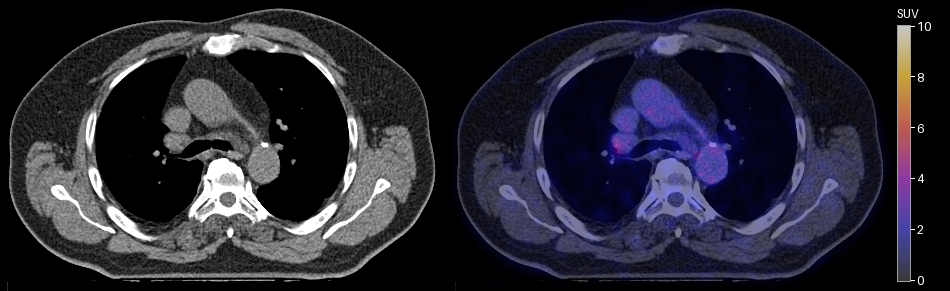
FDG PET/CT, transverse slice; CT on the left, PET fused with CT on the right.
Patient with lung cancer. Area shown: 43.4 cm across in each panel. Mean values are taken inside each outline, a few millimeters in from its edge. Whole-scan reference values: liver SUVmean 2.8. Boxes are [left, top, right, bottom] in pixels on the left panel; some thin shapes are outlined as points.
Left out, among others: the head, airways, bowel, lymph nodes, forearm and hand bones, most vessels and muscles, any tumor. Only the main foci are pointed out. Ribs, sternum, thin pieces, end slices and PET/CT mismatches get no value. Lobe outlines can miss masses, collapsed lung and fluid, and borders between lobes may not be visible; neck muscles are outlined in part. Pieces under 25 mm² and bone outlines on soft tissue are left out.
The slice passes through the chest.
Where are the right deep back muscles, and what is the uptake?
At [182, 215, 224, 247]; SUVmean about 0.8.
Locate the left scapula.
Outline 379,179 386,180 389,183 388,187 377,193 370,203 353,219 339,226 329,235 324,236 332,226 349,219 367,204.
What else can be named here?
Left lower lobe: [257, 178, 324, 220]; SUVmean about 0.6, well below the liver
Right ribs: [109, 60, 144, 88] and [86, 114, 94, 150] and [89, 169, 104, 199] and [190, 184, 210, 215] and outline 109,208 116,209 128,218 138,231 148,235 150,239 135,236 120,227 109,214
Left ribs: [269, 46, 279, 51] and [306, 55, 334, 85] and [348, 118, 356, 148] and [342, 163, 354, 193] and [245, 184, 267, 218] and outline 332,204 334,208 330,216 313,230 307,233 292,233 286,230 285,228 298,228 300,224 321,214
Left upper lobe: [229, 51, 347, 196]; SUVmean about 0.5, well below the liver
Left deep back muscles: [234, 217, 268, 240]; SUVmean about 0.8
Right upper lobe: [97, 58, 202, 213]; SUVmean about 0.5, well below the liver
Vertebrae (parts of two levels): [228, 162, 242, 179] and [195, 186, 259, 222] and [228, 228, 231, 236]; SUVmean about 1.2
Right scapula: outline 54,185 62,186 77,202 81,212 88,219 109,227 112,231 89,222 72,202 56,197 51,190
Sternum: [207, 35, 235, 53]
Aorta: [186, 80, 234, 122] and [248, 144, 279, 183]; SUVmean about 2.2, below the liver
Right lower lobe: outline 194,192 183,208 165,219 148,218 125,207 134,206 138,211 154,214 160,206 165,205 165,198 171,197 180,204 188,200